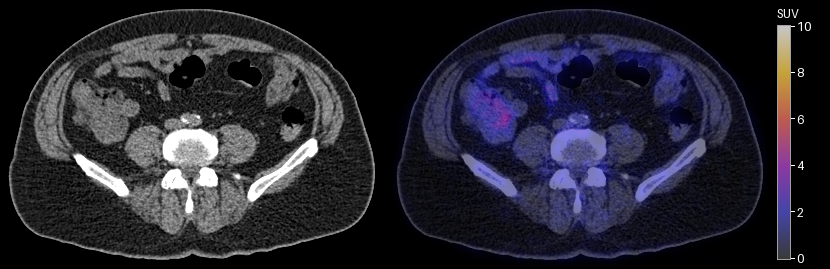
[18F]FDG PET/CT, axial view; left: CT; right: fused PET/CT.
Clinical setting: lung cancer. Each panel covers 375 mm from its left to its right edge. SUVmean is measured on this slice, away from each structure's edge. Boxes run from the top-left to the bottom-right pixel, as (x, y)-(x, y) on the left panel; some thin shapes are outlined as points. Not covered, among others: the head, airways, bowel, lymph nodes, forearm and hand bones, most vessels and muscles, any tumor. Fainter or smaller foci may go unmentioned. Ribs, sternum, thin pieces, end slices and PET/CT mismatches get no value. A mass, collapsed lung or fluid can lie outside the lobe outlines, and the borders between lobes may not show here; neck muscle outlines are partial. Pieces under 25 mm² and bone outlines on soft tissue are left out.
Level of the iliac crests.
Outlined structures:
- Left common iliac artery: (191, 115)-(201, 125)
- Right common iliac artery: (181, 113)-(192, 123)
- Left paraspinal muscles: (196, 187)-(244, 229); mean SUV 0.8
- Right paraspinal muscles: (131, 186)-(183, 229); mean SUV 0.7
- Left gluteus medius: outline (305, 161) (309, 162) (309, 166) (294, 185) (274, 194) (268, 192) (275, 182); mean SUV 0.5
- Left psoas muscle: (221, 126)-(254, 161); mean SUV 0.8
- Right psoas muscle: (127, 126)-(160, 165); mean SUV 0.9
- Left iliac bone: outline (310, 138) (317, 141) (317, 151) (307, 155) (250, 202) (247, 195) (251, 184) (280, 169); mean SUV 1.4
- Right iliac bone: outline (74, 153) (80, 153) (113, 178) (121, 179) (127, 189) (126, 197) (87, 174) (74, 158); mean SUV 1.6
- Vertebrae (parts of two levels): (164, 130)-(217, 158) and (201, 167)-(217, 185) and (162, 169)-(180, 188) and (171, 176)-(186, 188) and (199, 176)-(210, 185) and (187, 194)-(192, 211)